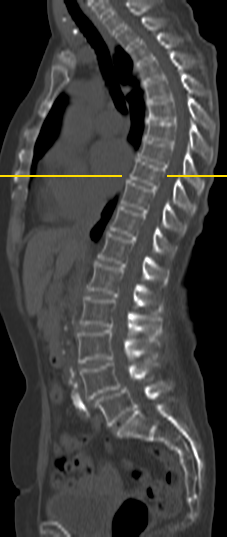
Sagittal CT along the spine; the yellow line, broken over the vertebra, marks the level of the next picture.
Level: T9.
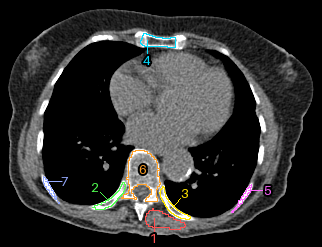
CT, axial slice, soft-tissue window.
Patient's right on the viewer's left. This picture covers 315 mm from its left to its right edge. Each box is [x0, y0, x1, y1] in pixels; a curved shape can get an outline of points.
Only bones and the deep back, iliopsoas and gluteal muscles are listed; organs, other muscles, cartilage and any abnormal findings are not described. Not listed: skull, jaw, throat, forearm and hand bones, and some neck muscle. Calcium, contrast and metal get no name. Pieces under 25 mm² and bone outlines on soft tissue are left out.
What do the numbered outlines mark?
1: left deep back muscles
2: right 9th rib
3: left 9th rib
4: sternum
5: left 8th rib
6: T9 vertebra
7: right 8th rib
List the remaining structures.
Part of T8: [134, 202, 151, 218]
Left 5th rib: [251, 85, 259, 102]
Left 6th rib: [258, 116, 265, 132]
Left 7th rib: [258, 147, 262, 163]
Right 5th rib: [52, 70, 62, 84]
Right 6th rib: [40, 100, 47, 113]
Right 7th rib: [37, 133, 42, 152]
Right deep back muscles: [100, 205, 133, 223]